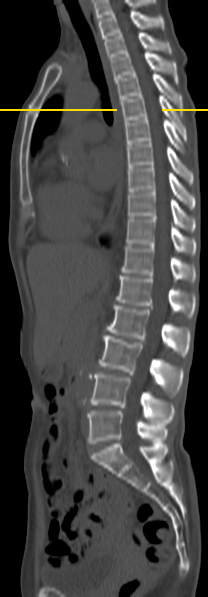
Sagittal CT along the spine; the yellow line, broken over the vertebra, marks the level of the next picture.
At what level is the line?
The line crosses the T6 vertebral body.
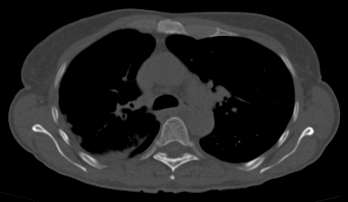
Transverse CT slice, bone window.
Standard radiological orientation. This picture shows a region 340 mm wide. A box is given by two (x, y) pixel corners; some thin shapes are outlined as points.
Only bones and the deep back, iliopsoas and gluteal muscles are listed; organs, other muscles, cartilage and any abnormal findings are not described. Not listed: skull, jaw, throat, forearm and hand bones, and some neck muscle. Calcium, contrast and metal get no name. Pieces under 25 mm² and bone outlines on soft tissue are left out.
Structures:
- T6: (160, 117)-(191, 145) and (154, 154)-(199, 170)
- Left rib 2: (212, 28)-(237, 36)
- Left rib 3: (280, 55)-(294, 76)
- Left rib 4: (294, 102)-(297, 121)
- Left rib 5: (277, 131)-(288, 147)
- Left rib 6: (238, 157)-(264, 170)
- Right rib 3: (55, 65)-(65, 87)
- Right rib 4: (52, 108)-(57, 122)
- Right rib 5: (60, 129)-(70, 145)
- Right rib 6: (80, 152)-(105, 168)
- Right rib 7: (141, 141)-(157, 158)
- Sternum: (155, 19)-(186, 33)
- Left scapula: (260, 126)-(313, 172)
- Right scapula: (32, 124)-(86, 170)
- Left paraspinal muscles: (178, 163)-(213, 181)
- Right paraspinal muscles: (132, 162)-(168, 181)